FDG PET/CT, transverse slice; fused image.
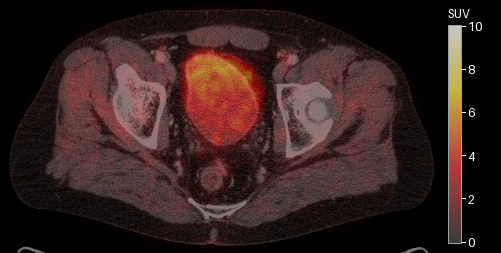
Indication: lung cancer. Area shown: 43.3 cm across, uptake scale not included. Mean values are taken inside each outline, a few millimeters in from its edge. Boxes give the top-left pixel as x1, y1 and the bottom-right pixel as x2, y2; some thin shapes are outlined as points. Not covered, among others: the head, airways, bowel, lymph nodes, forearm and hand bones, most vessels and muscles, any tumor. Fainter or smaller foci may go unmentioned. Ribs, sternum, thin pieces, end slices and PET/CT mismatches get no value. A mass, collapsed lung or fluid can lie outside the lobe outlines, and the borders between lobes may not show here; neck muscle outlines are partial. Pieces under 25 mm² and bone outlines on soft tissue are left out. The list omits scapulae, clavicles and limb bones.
Pelvic level.
Left iliac artery at x1=287 y1=55 x2=297 y2=64. Right iliac artery at x1=155 y1=51 x2=166 y2=61. Left iliac vein at x1=272 y1=61 x2=286 y2=80. The right iliac vein is at x1=164 y1=62 x2=176 y2=81. Left gluteus maximus, x1=238 y1=150 x2=394 y2=224, mean SUV 0.7. Right gluteus maximus, x1=56 y1=131 x2=191 y2=221, mean SUV 0.7. The left gluteus medius is at x1=337 y1=90 x2=389 y2=154, mean SUV 1.0. Right gluteus medius, x1=60 y1=68 x2=100 y2=140, mean SUV 1.3. Left gluteus minimus outline 355,78 362,84 356,118 333,144 326,144 343,115 349,82: mean SUV 1.3. The right gluteus minimus is at outline 96,65 103,67 106,97 115,120 126,135 115,134 93,106 90,84, mean SUV 1.6. The left iliopsoas muscle is at x1=289 y1=50 x2=345 y2=81, mean SUV 0.9. The right iliopsoas muscle is at x1=110 y1=42 x2=162 y2=81, mean SUV 0.9. Left pelvic bone, x1=277 y1=82 x2=331 y2=157, mean SUV 0.7. Right pelvic bone x1=113 y1=64 x2=165 y2=147: mean SUV 1.1. The coccyx or lowest sacrum is at x1=189 y1=199 x2=243 y2=217.
There is increased uptake at x1=186 y1=54 x2=252 y2=107, x1=250 y1=92 x2=258 y2=98 and x1=242 y1=105 x2=249 y2=111 (brightest of these: SUV up to 6.6 here).